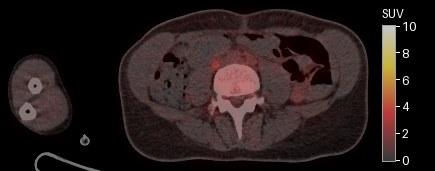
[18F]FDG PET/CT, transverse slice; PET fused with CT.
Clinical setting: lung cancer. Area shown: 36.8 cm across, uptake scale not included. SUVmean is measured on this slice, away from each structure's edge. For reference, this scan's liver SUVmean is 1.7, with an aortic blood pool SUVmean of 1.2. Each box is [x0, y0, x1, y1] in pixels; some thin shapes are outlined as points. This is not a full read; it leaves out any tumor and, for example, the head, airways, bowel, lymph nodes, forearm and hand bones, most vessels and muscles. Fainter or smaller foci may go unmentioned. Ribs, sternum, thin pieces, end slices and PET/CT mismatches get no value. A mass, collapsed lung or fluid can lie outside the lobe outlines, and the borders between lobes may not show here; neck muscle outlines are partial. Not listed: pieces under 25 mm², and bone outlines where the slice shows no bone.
Abdominal level.
[{"structure": "left deep back muscles", "location": "[244, 112, 296, 148]", "uptake": "SUVmean 0.5"}, {"structure": "right deep back muscles", "location": "[181, 115, 236, 148]", "uptake": "SUVmean 0.5"}, {"structure": "left psoas", "location": "[260, 63, 288, 102]", "uptake": "SUVmean 0.6"}, {"structure": "right psoas", "location": "[187, 67, 211, 103]", "uptake": "SUVmean 0.6"}, {"structure": "vertebra", "location": "[215, 65, 258, 96] and outline 218,98 227,101 234,109 240,108 245,101 255,101 253,110 245,111 241,117 240,137 229,111 221,111 217,105 212,111 208,110 211,101 215,103", "uptake": "SUVmean 1.8"}]